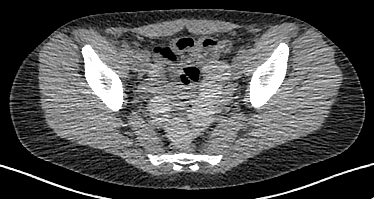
Transverse CT slice, soft-tissue window.
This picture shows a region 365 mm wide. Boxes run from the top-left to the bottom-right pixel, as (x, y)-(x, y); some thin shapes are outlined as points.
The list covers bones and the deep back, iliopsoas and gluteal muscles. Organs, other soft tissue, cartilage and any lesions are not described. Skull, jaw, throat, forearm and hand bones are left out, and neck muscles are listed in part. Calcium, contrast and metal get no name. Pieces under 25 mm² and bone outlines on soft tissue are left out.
Pelvis.
The left ilium is at (250, 43)-(287, 107). Right ilium at (82, 45)-(121, 110). Sacrum at (148, 154)-(221, 170). The left gluteus maximus is at outline (319, 103) (326, 103) (327, 113) (315, 129) (270, 145) (241, 164) (232, 167) (225, 164) (227, 154) (251, 131) (268, 123) (294, 119). The right gluteus maximus is at outline (47, 111) (126, 137) (143, 151) (149, 167) (139, 169) (117, 153) (62, 135) (51, 125). Left gluteus medius at (270, 39)-(337, 116). Right gluteus medius at outline (47, 45) (57, 49) (58, 64) (69, 87) (96, 116) (107, 120) (107, 124) (89, 116) (48, 112) (41, 92) (41, 54). Left gluteus minimus: (279, 42)-(304, 98). Right gluteus minimus: outline (67, 42) (75, 48) (81, 76) (103, 107) (85, 98) (68, 79) (62, 65) (62, 48). Left iliopsoas: (242, 25)-(288, 70). Right iliopsoas at (80, 31)-(127, 75).